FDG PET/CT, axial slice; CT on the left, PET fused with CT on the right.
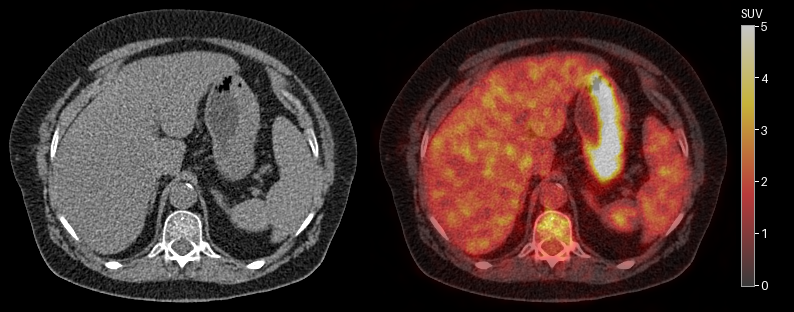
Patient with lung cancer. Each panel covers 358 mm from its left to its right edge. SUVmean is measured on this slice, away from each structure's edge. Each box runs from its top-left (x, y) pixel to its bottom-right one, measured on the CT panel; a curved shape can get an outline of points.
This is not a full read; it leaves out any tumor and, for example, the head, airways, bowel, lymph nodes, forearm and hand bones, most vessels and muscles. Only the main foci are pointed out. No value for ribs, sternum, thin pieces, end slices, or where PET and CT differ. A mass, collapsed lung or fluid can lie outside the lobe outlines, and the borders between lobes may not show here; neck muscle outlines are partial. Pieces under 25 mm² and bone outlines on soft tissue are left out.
The slice passes through the abdomen.
Left adrenal gland: (210, 189) to (226, 209). Right adrenal gland at (147, 184) to (159, 212). Liver, (53, 50) to (237, 254), SUVmean 2.1. Spleen, (230, 116) to (313, 241), SUVmean 2.0, similar to the liver. The stomach is at (204, 72) to (259, 180), SUVmean 4.0; in or next to it: peak above SUV 5, the top of the scale. Aorta, (169, 182) to (196, 208), SUVmean 1.7, below the liver. Inferior vena cava at (155, 165) to (169, 177). Left deep back muscles (186, 259) to (243, 281): SUVmean 0.6. The right deep back muscles are at (123, 259) to (177, 278), SUVmean 0.7. Vertebra, (163, 210) to (202, 268), SUVmean 3.0. Right ribs at (50, 129) to (59, 155) and (58, 215) to (77, 238) and (148, 244) to (162, 256) and (106, 262) to (119, 268). The left ribs are at (309, 132) to (317, 154) and (297, 213) to (313, 234) and (202, 243) to (220, 257) and (247, 261) to (263, 268).